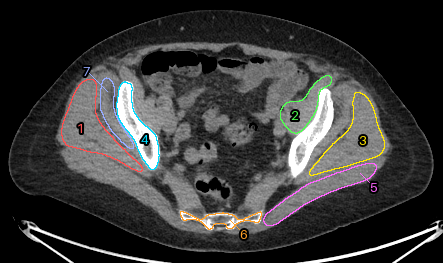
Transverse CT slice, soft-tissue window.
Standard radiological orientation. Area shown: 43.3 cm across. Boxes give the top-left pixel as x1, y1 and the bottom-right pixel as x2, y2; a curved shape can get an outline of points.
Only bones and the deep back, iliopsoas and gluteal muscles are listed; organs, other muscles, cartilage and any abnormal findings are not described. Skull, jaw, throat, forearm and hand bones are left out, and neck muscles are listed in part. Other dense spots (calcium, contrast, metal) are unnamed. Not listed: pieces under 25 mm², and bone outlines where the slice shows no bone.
Pelvis.
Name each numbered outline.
1: right gluteus medius
2: left iliopsoas
3: left gluteus medius
4: right ilium
5: left gluteus maximus
6: sacrum
7: right gluteus minimus
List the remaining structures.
Left ilium: x1=288 y1=89 x2=332 y2=177
Right gluteus maximus: outline 66,147 103,158 141,179 170,203 179,221 170,223 125,191 74,169 64,157
Left gluteus minimus: outline 342,89 353,92 348,120 336,138 316,152 317,144 334,121 335,96
Right iliopsoas: x1=121 y1=69 x2=170 y2=129